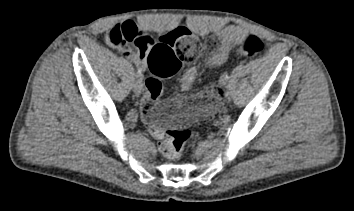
CT, axial slice, soft-tissue window.
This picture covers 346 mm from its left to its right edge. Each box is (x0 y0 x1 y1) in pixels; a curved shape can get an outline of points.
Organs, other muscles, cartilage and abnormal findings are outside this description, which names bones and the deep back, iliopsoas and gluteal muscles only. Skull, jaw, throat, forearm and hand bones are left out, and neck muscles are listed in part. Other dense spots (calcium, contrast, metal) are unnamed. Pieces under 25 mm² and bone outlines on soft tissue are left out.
Pelvis.
The left hip bone is at outline 285,56 291,59 291,72 280,101 254,137 242,144 234,157 228,158 231,130. Right ilium at outline 76,48 83,50 90,69 114,104 121,124 121,147 126,157 119,153 118,144 99,129 82,98 73,66. The sacrum is at (158 159 221 186) and (130 156 154 181). The left gluteus maximus is at outline 318,141 329,141 334,145 331,157 320,163 259,175 229,189 216,187 215,182 222,175 256,156. Right gluteus maximus: outline 31,119 54,133 126,165 137,179 137,186 130,189 83,170 27,157 22,152 21,136. Left gluteus medius at (258 62 327 147). Right gluteus medius at outline 47,58 55,61 55,86 61,100 78,123 97,140 88,140 67,130 50,129 31,117 34,81. The left gluteus minimus is at outline 298,61 304,62 304,70 294,100 277,120 270,123 268,118 287,92 293,65. The right gluteus minimus is at outline 62,50 69,53 73,84 89,111 90,123 74,112 62,90 59,81 59,53. Left iliopsoas: (227 44 284 103). Right iliopsoas: (78 38 132 97).